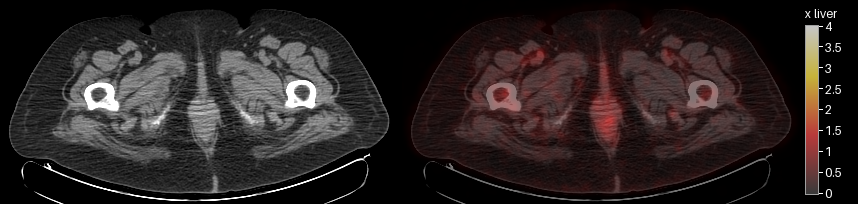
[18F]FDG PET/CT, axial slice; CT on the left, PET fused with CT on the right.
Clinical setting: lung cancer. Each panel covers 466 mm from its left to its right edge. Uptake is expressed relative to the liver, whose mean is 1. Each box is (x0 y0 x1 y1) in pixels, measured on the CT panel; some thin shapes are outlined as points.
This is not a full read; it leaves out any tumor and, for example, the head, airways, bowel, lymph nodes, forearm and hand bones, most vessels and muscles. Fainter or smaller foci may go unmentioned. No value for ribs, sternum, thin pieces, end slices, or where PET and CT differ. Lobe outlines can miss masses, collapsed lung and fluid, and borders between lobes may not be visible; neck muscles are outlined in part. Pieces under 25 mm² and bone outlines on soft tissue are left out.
The slice passes through the pelvis.
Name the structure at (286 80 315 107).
Left femur, about 0.4 x liver.
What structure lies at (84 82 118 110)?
Right femur, about 0.6 x liver.
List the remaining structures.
Right ischiopubic ramus and ischium: (150 108 167 125)
Right gluteus maximus: (63 117 167 161); about 0.2 x liver
Left gluteus maximus: (254 113 346 158); about 0.2 x liver
Left ischiopubic ramus and ischium: (236 105 255 123)